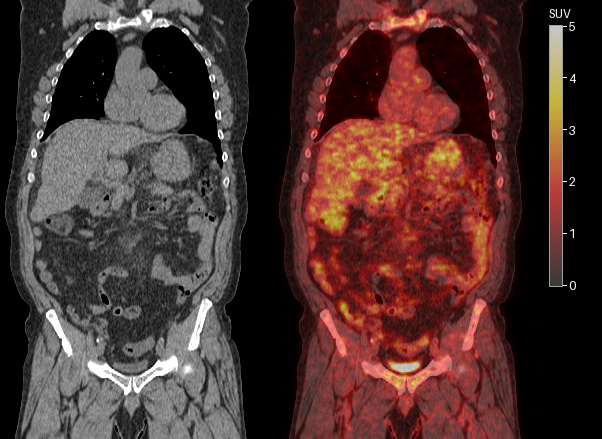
PET/CT with FDG, coronal reformat; left: CT; right: fused PET/CT.
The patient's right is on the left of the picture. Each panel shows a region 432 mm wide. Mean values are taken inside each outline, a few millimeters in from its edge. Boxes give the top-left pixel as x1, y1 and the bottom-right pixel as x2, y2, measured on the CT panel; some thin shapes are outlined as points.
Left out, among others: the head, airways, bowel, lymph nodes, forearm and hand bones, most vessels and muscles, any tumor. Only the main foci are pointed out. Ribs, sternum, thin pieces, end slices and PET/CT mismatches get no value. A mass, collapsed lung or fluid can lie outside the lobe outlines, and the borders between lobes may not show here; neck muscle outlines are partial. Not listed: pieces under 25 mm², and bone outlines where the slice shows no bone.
The plane lies in the middle of the trunk.
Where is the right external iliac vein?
At x1=96 y1=341 x2=103 y2=355.
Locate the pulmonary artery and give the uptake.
At x1=139 y1=68 x2=156 y2=87; mean SUV 1.7.
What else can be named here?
Right atrium: x1=104 y1=86 x2=136 y2=123; mean SUV 1.7
Lower lobe of the left lung: outline 201,114 214,114 216,136 221,152 221,164 218,160 214,143 193,132 184,132 183,134 180,132 189,120; mean SUV 0.4
Portal or splenic vein: outline 99,169 103,171 101,175 104,178 118,180 121,184 134,188 132,196 128,198 118,188 104,185 96,177 96,171 and x1=144 y1=184 x2=151 y2=188; mean SUV 2.4
Left femur: x1=184 y1=366 x2=192 y2=372
Stomach with its contents: x1=149 y1=139 x2=190 y2=181; mean SUV 2.4; in or next to it: peak above the display maximum of SUV 5
Heart muscle: outline 155,92 167,92 181,101 185,109 185,115 178,127 157,132 143,127 140,123 138,113 151,126 168,126 179,115 176,103 170,98 151,98 151,94; mean SUV 1.2
Sternum: x1=110 y1=17 x2=141 y2=29
Right gluteus minimus: x1=48 y1=326 x2=56 y2=348
Right iliopsoas muscle: x1=62 y1=323 x2=94 y2=365 and x1=60 y1=379 x2=76 y2=395; mean SUV 1.2
Left acetabulum and pubis: outline 172,355 176,356 176,369 168,370 164,374 155,374 140,388 138,393 133,389 133,377 135,375 140,375 144,371 150,370 157,360 165,360; mean SUV 2.3
Upper lobe of the right lung: x1=57 y1=30 x2=115 y2=85; mean SUV 0.4
Upper lobe of the left lung: x1=143 y1=26 x2=214 y2=121; mean SUV 0.4
Left external iliac artery: x1=158 y1=338 x2=164 y2=344
Right iliac artery: x1=96 y1=336 x2=101 y2=342
Right iliac bone: outline 48,310 54,310 56,320 61,326 61,331 71,347 70,355 65,352 62,346 62,338 57,335 54,326 45,314; mean SUV 2.0
Left gluteus medius: x1=208 y1=330 x2=219 y2=348
Left iliopsoas muscle: x1=165 y1=306 x2=198 y2=359 and x1=186 y1=373 x2=202 y2=397; mean SUV 1.2
Liver: x1=29 y1=120 x2=164 y2=220; mean SUV 2.3
Left external iliac or femoral vein: x1=156 y1=345 x2=164 y2=355; mean SUV 1.9
Pancreas: x1=151 y1=180 x2=173 y2=196 and x1=111 y1=189 x2=125 y2=209; mean SUV 2.0
Left iliac bone: outline 203,298 207,298 210,305 202,321 198,342 193,350 189,350 189,341 196,325; mean SUV 2.0
Left ribs: x1=157 y1=19 x2=171 y2=27 and x1=182 y1=28 x2=188 y2=35 and x1=194 y1=43 x2=201 y2=50 and x1=205 y1=60 x2=209 y2=65 and x1=208 y1=75 x2=214 y2=82 and x1=213 y1=90 x2=217 y2=98 and x1=215 y1=111 x2=220 y2=119 and x1=217 y1=129 x2=221 y2=138 and x1=222 y1=152 x2=226 y2=160 and x1=224 y1=176 x2=228 y2=185
Left ventricle: x1=137 y1=96 x2=178 y2=125; mean SUV 1.6
Left clavicle: x1=142 y1=9 x2=151 y2=22
Bladder: x1=113 y1=358 x2=147 y2=372; peak above the display maximum of SUV 5
Lower lobe of the right lung: outline 55,103 68,103 69,105 82,107 99,117 98,119 93,117 74,117 55,127 41,140 48,125 52,105; mean SUV 0.4
Gallbladder: x1=78 y1=188 x2=99 y2=207; mean SUV 1.3
Right pubis: outline 88,360 96,364 103,364 104,362 112,370 129,377 129,391 125,395 120,385 107,376 99,376 88,369; mean SUV 2.5
Left gluteus minimus: x1=201 y1=313 x2=212 y2=354; mean SUV 1.0
Right ribs: x1=95 y1=23 x2=99 y2=29 and x1=76 y1=38 x2=82 y2=44 and x1=66 y1=49 x2=72 y2=57 and x1=57 y1=64 x2=62 y2=70 and x1=52 y1=77 x2=56 y2=85 and x1=46 y1=96 x2=51 y2=102 and x1=43 y1=113 x2=48 y2=121 and x1=37 y1=131 x2=42 y2=138 and x1=31 y1=148 x2=35 y2=157 and x1=27 y1=173 x2=33 y2=181
Middle lobe of the right lung: x1=52 y1=84 x2=107 y2=117; mean SUV 0.5
Aorta: x1=115 y1=47 x2=145 y2=100; mean SUV 1.7